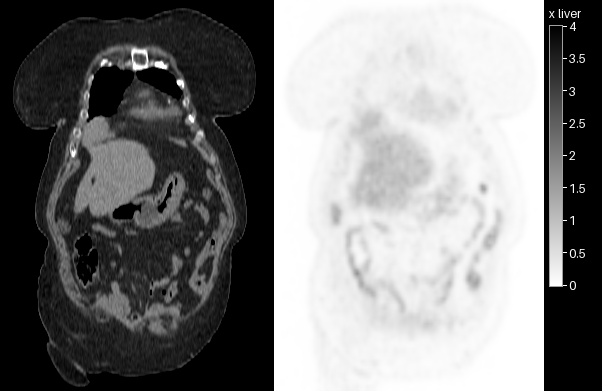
[18F]FDG PET/CT, coronal slice; left: CT; right: PET, darker meaning more uptake.
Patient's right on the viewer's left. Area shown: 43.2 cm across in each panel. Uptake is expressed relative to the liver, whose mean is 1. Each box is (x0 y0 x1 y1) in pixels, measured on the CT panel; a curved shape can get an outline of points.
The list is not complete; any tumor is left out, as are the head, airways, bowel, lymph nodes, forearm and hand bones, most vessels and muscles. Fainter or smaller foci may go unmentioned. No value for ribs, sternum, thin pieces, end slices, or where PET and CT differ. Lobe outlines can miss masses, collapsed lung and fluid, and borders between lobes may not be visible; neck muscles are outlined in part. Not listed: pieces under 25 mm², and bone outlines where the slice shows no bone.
The plane lies in the front part of the trunk.
The liver is at (75 116 155 215), here 0.9 times the whole liver's mean. Right middle lobe (89 88 123 115): mean uptake 0.3 times the liver's. Left upper lobe: (138 69 180 96). The right upper lobe is at (92 69 131 90), mean uptake 0.2 times the liver's. Stomach (108 172 184 227): mean uptake 0.5 times the liver's. Right ventricle: (134 94 169 118). Sternum: (132 47 148 71). Right ribs: (101 59 107 65) and (89 75 92 83) and (84 94 88 99) and (80 109 88 118) and (74 128 79 137) and (70 144 74 155). Left ribs: (177 81 183 87) and (184 100 188 105) and (190 116 194 121) and (199 131 202 134).